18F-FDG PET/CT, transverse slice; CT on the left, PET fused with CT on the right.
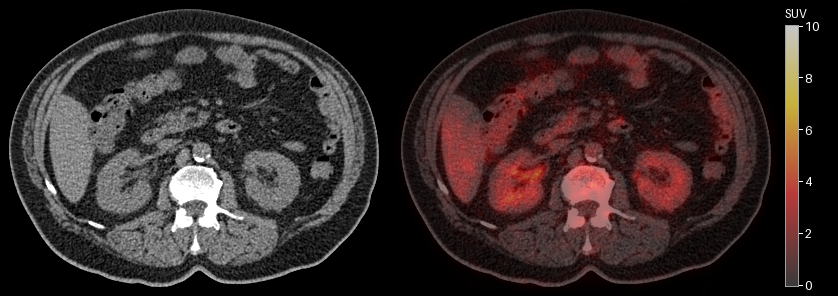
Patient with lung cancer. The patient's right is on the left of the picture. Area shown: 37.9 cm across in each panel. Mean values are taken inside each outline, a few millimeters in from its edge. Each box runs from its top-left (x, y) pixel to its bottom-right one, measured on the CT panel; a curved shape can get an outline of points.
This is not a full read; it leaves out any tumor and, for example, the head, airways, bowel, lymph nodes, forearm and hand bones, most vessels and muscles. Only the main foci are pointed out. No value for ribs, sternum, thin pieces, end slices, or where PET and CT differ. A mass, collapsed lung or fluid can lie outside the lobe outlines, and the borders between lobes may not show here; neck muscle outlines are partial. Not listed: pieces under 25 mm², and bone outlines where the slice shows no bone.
The slice passes through the abdomen.
The left kidney is at (246, 150) to (300, 209), SUVmean about 2.6. The right kidney is at (96, 148) to (151, 212), SUVmean about 2.7. Liver, (49, 95) to (92, 201), SUVmean about 2.0. Pancreas, (159, 107) to (198, 132), SUVmean about 1.8. Aorta (192, 142) to (211, 160): SUVmean about 1.8. Inferior vena cava at (158, 139) to (177, 147). The left deep back muscles are at (203, 219) to (272, 261), SUVmean about 0.6. The right deep back muscles are at (115, 225) to (188, 263), SUVmean about 0.6. The left psoas is at (221, 173) to (235, 206). Right psoas at (158, 182) to (168, 207). Vertebrae (parts of two levels), (170, 165) to (235, 229) and (172, 207) to (185, 231) and (181, 216) to (191, 226) and (199, 216) to (209, 226) and (192, 238) to (198, 249), SUVmean about 2.9. Right ribs at (46, 179) to (55, 192) and (87, 221) to (101, 228).
Increased uptake in or close to the right kidney lies at (113, 194) to (121, 201), (129, 174) to (135, 178) and (138, 170) to (149, 180); brightest of these: peak SUV 4.6 in this picture.